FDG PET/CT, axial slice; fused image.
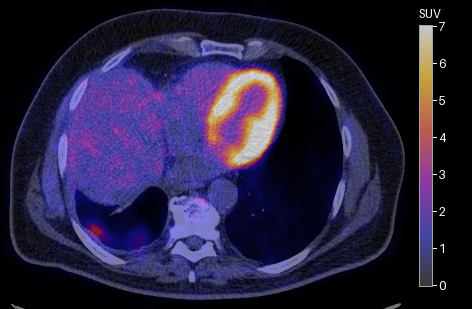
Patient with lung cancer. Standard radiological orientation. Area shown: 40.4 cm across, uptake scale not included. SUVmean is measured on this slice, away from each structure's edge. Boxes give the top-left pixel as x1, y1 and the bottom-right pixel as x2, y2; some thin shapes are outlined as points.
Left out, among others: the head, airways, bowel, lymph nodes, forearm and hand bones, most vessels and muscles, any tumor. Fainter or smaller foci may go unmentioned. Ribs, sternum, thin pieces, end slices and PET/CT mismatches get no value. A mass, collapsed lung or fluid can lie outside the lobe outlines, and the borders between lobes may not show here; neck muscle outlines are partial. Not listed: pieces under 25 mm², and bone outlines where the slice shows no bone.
Level of the lung bases and upper abdomen.
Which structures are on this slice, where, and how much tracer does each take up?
[{"structure": "liver", "location": "x1=68 y1=67 x2=163 y2=203", "uptake": "SUVmean 1.8"}, {"structure": "left lower lobe", "location": "x1=225 y1=143 x2=341 y2=262", "uptake": "SUVmean 0.4, well below the liver"}, {"structure": "right lower lobe", "location": "x1=76 y1=187 x2=166 y2=253", "uptake": "SUVmean 0.7 outside the focus, well below the liver"}, {"structure": "left upper lobe", "location": "x1=261 y1=57 x2=340 y2=159", "uptake": "SUVmean 0.1, well below the liver"}, {"structure": "myocardium", "location": "outline 254,71 267,72 280,83 284,111 277,133 266,150 260,156 239,162 236,158 264,137 273,120 278,106 278,94 273,84 263,77 251,80 238,92 227,113 213,124 209,134 205,133 204,124 225,92", "uptake": "above SUV 7, the top of the scale"}, {"structure": "left atrium", "location": "x1=176 y1=138 x2=235 y2=177", "uptake": "SUVmean 1.9, similar to the liver"}, {"structure": "right atrium", "location": "x1=158 y1=95 x2=201 y2=156", "uptake": "SUVmean 1.3, below the liver"}, {"structure": "left ventricle", "location": "x1=210 y1=78 x2=277 y2=157", "uptake": "SUVmean 4.2, well above the liver"}, {"structure": "right ventricle", "location": "x1=174 y1=63 x2=253 y2=125", "uptake": "SUVmean 2.4, above the liver"}, {"structure": "aorta", "location": "x1=207 y1=178 x2=238 y2=208", "uptake": "SUVmean 1.1, below the liver"}, {"structure": "left deep back muscles", "location": "x1=198 y1=260 x2=246 y2=280", "uptake": "SUVmean 0.9"}, {"structure": "right deep back muscles", "location": "x1=138 y1=257 x2=187 y2=279", "uptake": "SUVmean 0.8"}, {"structure": "sternum", "location": "x1=200 y1=40 x2=243 y2=57"}, {"structure": "vertebrae (parts of two levels)", "location": "x1=174 y1=206 x2=216 y2=239 and x1=171 y1=246 x2=215 y2=260 and x1=190 y1=271 x2=193 y2=280"}, {"structure": "right ribs", "location": "x1=102 y1=50 x2=126 y2=71 and x1=70 y1=80 x2=86 y2=110 and x1=59 y1=135 x2=66 y2=176 and outline 73,223 99,248 126,262 110,263 102,260 85,245 and x1=167 y1=230 x2=176 y2=246"}, {"structure": "left ribs", "location": "x1=322 y1=81 x2=338 y2=108 and x1=342 y1=127 x2=349 y2=156 and x1=333 y1=183 x2=343 y2=217 and x1=213 y1=231 x2=219 y2=246 and outline 304,251 307,251 306,254 298,262 277,273 270,273 258,268 281,263"}]
There is a focus of increased uptake in the right lower lobe (peak SUV 4.3 in this picture), at x1=89 y1=224 x2=103 y2=236.